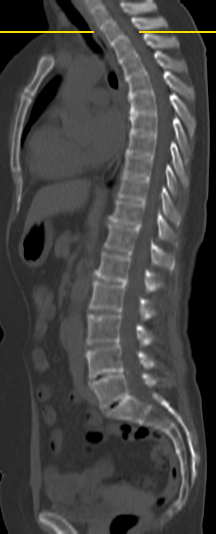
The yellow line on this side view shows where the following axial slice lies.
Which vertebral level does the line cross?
The line crosses the T2 vertebral body.
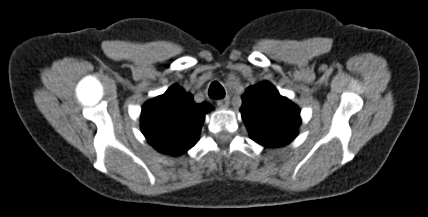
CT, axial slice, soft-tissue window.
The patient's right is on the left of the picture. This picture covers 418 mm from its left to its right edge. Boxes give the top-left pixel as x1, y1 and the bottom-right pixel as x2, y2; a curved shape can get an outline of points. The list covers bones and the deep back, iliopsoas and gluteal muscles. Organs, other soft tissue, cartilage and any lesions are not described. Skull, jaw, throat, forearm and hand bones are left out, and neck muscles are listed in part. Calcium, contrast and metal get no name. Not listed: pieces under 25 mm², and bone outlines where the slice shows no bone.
[{"structure": "T2", "location": "x1=208 y1=110 x2=236 y2=132"}, {"structure": "part of T3", "location": "x1=231 y1=137 x2=256 y2=157 and x1=193 y1=137 x2=216 y2=158"}, {"structure": "left rib 1", "location": "x1=279 y1=88 x2=293 y2=98"}, {"structure": "left rib 2", "location": "x1=301 y1=108 x2=310 y2=123"}, {"structure": "left rib 3", "location": "x1=291 y1=131 x2=307 y2=146 and x1=244 y1=138 x2=260 y2=150"}, {"structure": "right rib 1", "location": "x1=148 y1=87 x2=166 y2=96"}, {"structure": "right rib 2", "location": "x1=130 y1=107 x2=139 y2=120"}, {"structure": "right rib 3", "location": "x1=134 y1=128 x2=144 y2=143 and x1=189 y1=138 x2=203 y2=155"}, {"structure": "left clavicle", "location": "x1=248 y1=52 x2=270 y2=66"}, {"structure": "right clavicle", "location": "x1=170 y1=57 x2=196 y2=69"}, {"structure": "left humerus", "location": "x1=345 y1=83 x2=361 y2=95"}, {"structure": "right humerus", "location": "x1=75 y1=75 x2=104 y2=107"}, {"structure": "left scapula", "location": "x1=321 y1=93 x2=362 y2=162"}, {"structure": "right scapula", "location": "outline 102,101 106,102 113,120 115,137 125,149 115,146 105,151 104,171 95,166 93,140 97,126 82,111"}, {"structure": "left paraspinal muscles", "location": "x1=228 y1=153 x2=258 y2=175"}, {"structure": "right paraspinal muscles", "location": "x1=190 y1=153 x2=219 y2=177"}]